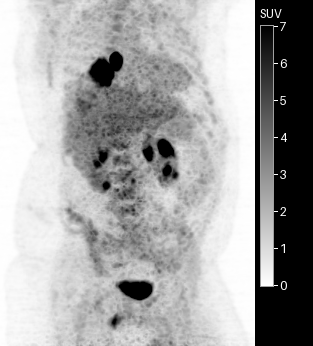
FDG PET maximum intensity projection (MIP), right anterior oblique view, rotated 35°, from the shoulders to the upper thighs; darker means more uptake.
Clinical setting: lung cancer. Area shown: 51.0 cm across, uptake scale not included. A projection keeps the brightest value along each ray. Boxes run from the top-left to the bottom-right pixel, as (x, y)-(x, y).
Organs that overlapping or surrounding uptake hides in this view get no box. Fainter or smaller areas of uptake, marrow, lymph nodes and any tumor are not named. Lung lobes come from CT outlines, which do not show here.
[{"structure": "heart", "location": "(113, 47)-(195, 99)", "uptake": "SUV up to 5.2 here"}, {"structure": "left kidney", "location": "(139, 131)-(182, 196)", "uptake": "peak above the display maximum of SUV 7"}, {"structure": "right kidney", "location": "(78, 140)-(116, 199)", "uptake": "peak above the display maximum of SUV 7"}, {"structure": "bladder", "location": "(114, 279)-(155, 301)", "uptake": "peak above the display maximum of SUV 7"}]
An area of increased uptake lies in the chest, covering (86, 50)-(124, 90); peak above the display maximum of SUV 7.
Further increased uptake at (110, 314)-(123, 328) (peak above the display maximum of SUV 7) lies outside the named organs, though on this projection it may overlap them.